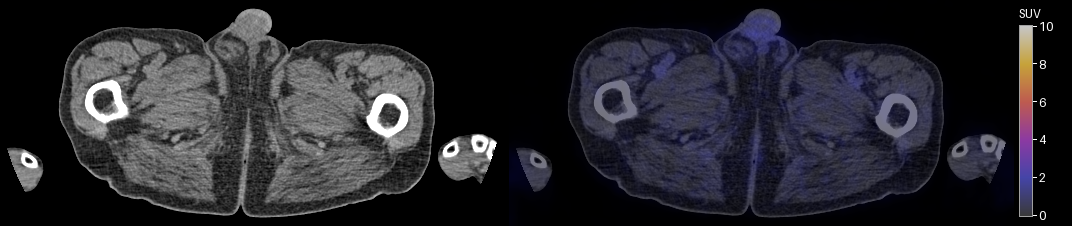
18F-FDG PET/CT, axial slice; CT on the left, PET fused with CT on the right.
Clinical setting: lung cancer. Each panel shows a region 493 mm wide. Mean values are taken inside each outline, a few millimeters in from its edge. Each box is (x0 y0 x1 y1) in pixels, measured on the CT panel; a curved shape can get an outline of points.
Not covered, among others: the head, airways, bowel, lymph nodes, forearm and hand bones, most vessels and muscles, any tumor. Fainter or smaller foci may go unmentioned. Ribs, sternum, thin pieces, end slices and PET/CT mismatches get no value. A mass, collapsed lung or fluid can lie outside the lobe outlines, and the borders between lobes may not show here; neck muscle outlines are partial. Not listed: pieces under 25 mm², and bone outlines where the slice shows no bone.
Upper thighs.
The left gluteus maximus is at (273 146 383 199), SUVmean 0.4. The right gluteus maximus is at (113 138 209 196), SUVmean 0.4. The left femur is at (366 93 408 137), SUVmean 0.5. Right femur, (85 80 128 123), SUVmean 0.3.